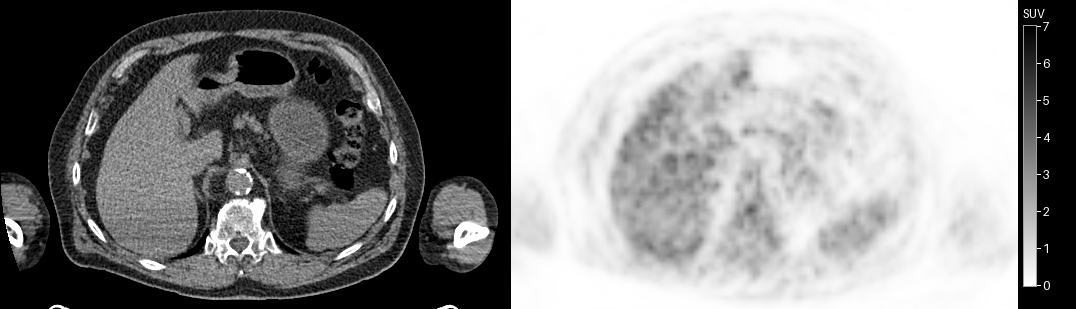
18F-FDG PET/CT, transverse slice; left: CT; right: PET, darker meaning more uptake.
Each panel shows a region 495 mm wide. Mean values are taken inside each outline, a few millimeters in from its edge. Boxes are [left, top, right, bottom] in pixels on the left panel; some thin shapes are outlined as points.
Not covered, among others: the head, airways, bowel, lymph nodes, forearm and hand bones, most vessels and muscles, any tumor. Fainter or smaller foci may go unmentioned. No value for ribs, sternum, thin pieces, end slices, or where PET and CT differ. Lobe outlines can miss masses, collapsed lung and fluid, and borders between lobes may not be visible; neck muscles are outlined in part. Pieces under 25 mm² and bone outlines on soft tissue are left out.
The slice passes through the abdomen.
[{"structure": "liver", "location": "[95, 55, 222, 257]", "uptake": "SUVmean 2.5"}, {"structure": "right lower lobe", "location": "[188, 236, 205, 254]"}, {"structure": "pancreas", "location": "[244, 116, 259, 129]"}, {"structure": "spleen", "location": "[304, 189, 387, 251]", "uptake": "SUVmean 1.9"}, {"structure": "stomach", "location": "[197, 49, 328, 189]", "uptake": "SUVmean 1.1"}, {"structure": "aorta", "location": "[226, 169, 253, 194]", "uptake": "SUVmean 2.0"}, {"structure": "inferior vena cava", "location": "[186, 155, 211, 174]", "uptake": "SUVmean 3.1"}, {"structure": "portal and splenic vein", "location": "[178, 110, 190, 137] and [315, 184, 325, 192]"}, {"structure": "left deep back muscles", "location": "[246, 258, 317, 285]", "uptake": "SUVmean 0.9"}, {"structure": "right deep back muscles", "location": "[174, 258, 236, 285]", "uptake": "SUVmean 1.0"}, {"structure": "left humerus", "location": "[454, 221, 488, 247]", "uptake": "SUVmean 0.7"}, {"structure": "right humerus", "location": "[5, 218, 22, 247]", "uptake": "SUVmean 1.0"}, {"structure": "vertebra", "location": "[211, 199, 263, 263]", "uptake": "SUVmean 2.5"}, {"structure": "right ribs", "location": "[86, 112, 96, 134] and [74, 164, 79, 185] and [89, 219, 105, 241] and [205, 237, 215, 253] and [141, 261, 163, 269]"}, {"structure": "left ribs", "location": "[368, 98, 380, 112] and [391, 144, 396, 163] and [385, 199, 394, 221] and [263, 233, 280, 252] and [335, 244, 360, 258]"}]